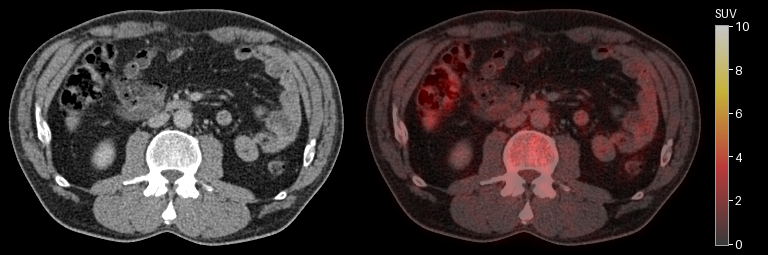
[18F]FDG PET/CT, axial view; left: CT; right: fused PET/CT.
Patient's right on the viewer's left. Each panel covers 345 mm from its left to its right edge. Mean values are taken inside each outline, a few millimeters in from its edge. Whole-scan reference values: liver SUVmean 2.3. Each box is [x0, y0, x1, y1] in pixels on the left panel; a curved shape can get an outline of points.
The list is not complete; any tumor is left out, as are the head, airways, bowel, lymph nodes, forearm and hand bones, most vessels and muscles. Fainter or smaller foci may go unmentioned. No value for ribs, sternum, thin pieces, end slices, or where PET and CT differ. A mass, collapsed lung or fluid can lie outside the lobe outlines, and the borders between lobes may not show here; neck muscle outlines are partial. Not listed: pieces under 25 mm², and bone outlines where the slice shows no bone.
Abdomen.
Structures:
Right kidney: [92, 141, 113, 168]
Liver: [66, 116, 76, 129]
Aorta: [173, 109, 192, 128]; SUVmean about 1.7, below the liver
Inferior vena cava: [148, 112, 168, 126]
Left deep back muscles: [179, 192, 245, 232]; SUVmean about 0.6
Right deep back muscles: [97, 187, 161, 229]; SUVmean about 0.7
Left psoas: [200, 135, 221, 180]; SUVmean about 1.1
Right psoas: [125, 132, 147, 174]; SUVmean about 0.9
Vertebrae (parts of two levels): [123, 130, 199, 197] and [156, 184, 165, 194] and [203, 184, 212, 191] and [177, 186, 185, 196] and [163, 204, 175, 219]; SUVmean about 2.6
Right ribs: [36, 106, 50, 142] and [56, 176, 68, 185]
Left ribs: [303, 140, 315, 165] and [276, 192, 285, 199]